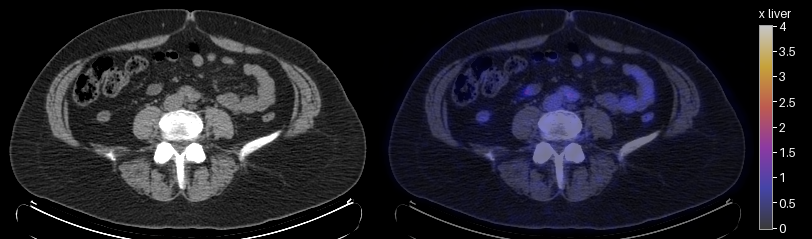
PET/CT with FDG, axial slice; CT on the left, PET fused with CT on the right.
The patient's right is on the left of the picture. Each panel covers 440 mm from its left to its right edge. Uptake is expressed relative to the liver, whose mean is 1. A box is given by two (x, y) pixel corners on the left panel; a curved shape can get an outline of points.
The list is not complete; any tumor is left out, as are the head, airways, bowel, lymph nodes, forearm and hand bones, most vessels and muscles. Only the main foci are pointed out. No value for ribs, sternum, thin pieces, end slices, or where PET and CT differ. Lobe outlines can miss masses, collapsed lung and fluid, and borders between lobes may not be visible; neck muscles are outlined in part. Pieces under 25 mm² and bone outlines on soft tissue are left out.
Level of the iliac crests.
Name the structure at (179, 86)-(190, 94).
Right common iliac artery.
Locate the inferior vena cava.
At (165, 94)-(182, 108).
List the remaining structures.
Left deep back muscles: (187, 158)-(235, 199); mean uptake 0.2 times the liver's
Right ilium: (107, 153)-(112, 158)
Left psoas: (205, 108)-(231, 137); mean uptake 0.2 times the liver's
Left ilium: outline (275, 133) (277, 134) (270, 141) (242, 156) (243, 148) (249, 143)
Right deep back muscles: (121, 160)-(175, 199); mean uptake 0.3 times the liver's
Vertebrae (parts of two levels): (159, 110)-(202, 136) and (154, 143)-(172, 160) and (187, 144)-(205, 160) and (187, 150)-(199, 162) and (159, 151)-(171, 162) and (176, 153)-(183, 187)
Right psoas: (134, 107)-(160, 138); mean uptake 0.3 times the liver's